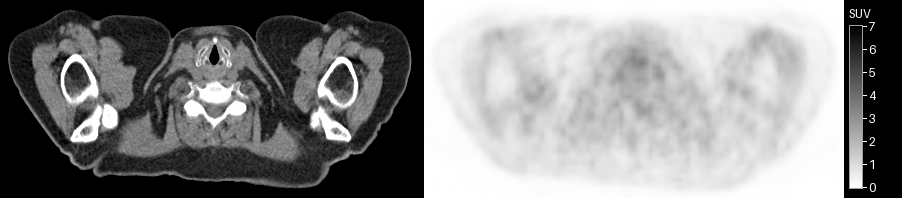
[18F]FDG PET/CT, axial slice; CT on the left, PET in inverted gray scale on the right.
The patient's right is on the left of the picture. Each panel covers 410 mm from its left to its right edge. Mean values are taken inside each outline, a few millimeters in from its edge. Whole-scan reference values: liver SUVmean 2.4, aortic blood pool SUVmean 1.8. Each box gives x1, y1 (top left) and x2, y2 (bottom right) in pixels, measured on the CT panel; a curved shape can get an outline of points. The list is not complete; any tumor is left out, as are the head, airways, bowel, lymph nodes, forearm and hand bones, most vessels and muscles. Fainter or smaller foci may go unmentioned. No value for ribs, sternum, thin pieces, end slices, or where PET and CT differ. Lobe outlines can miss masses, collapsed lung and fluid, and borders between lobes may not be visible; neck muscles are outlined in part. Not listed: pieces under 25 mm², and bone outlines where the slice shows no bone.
The slice passes through the lower neck.
Structures:
- Left deep back muscles (part): x1=222 y1=118 x2=248 y2=143; SUVmean 1.3
- Right deep back muscles (part): x1=178 y1=118 x2=205 y2=142; SUVmean 1.5
- Right clavicle: x1=101 y1=105 x2=118 y2=127; SUVmean 1.7
- Left humerus: x1=317 y1=56 x2=357 y2=109; SUVmean 0.8
- Right humerus: x1=61 y1=54 x2=99 y2=105; SUVmean 0.7
- Left scapula: x1=318 y1=105 x2=349 y2=140; SUVmean 1.0
- Right scapula: x1=71 y1=101 x2=102 y2=141; SUVmean 0.9
- Cervical vertebrae (parts of two levels): x1=187 y1=83 x2=246 y2=102 and x1=184 y1=101 x2=223 y2=125 and x1=226 y1=101 x2=245 y2=111 and x1=187 y1=110 x2=200 y2=114 and x1=222 y1=110 x2=243 y2=117; SUVmean 2.0